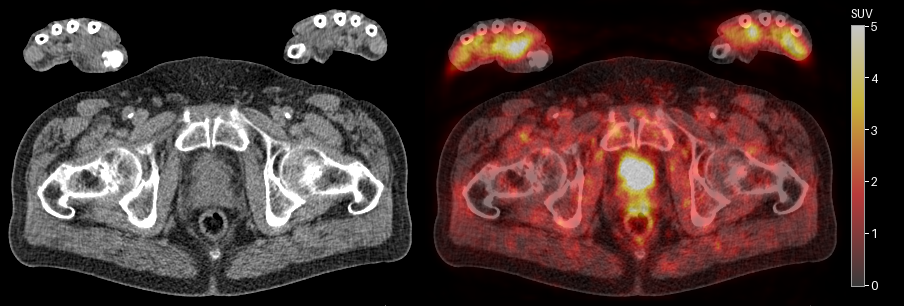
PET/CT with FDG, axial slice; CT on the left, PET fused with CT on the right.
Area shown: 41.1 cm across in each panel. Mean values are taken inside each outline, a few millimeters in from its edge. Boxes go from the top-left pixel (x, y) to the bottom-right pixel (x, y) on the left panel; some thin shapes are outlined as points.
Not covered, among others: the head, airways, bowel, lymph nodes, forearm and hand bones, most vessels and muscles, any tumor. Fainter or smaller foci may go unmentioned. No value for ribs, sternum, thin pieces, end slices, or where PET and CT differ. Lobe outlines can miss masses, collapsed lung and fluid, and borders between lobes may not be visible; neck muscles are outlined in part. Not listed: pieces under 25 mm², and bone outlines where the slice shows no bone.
The slice passes through the pelvis.
On this slice:
Urinary bladder: (194, 153) to (225, 174); peak above SUV 5, the top of the scale
Left femoral artery: (285, 107) to (291, 117)
Right femoral artery: (123, 107) to (133, 117)
Left femoral vein: (271, 107) to (284, 123)
Right femoral vein: (134, 110) to (147, 123)
Left gluteus maximus: (229, 212) to (388, 277); SUVmean 1.0
Right gluteus maximus: (31, 218) to (193, 277); SUVmean 0.8
Left iliopsoas: (299, 115) to (342, 154); SUVmean 1.1
Right iliopsoas: (78, 122) to (113, 151); SUVmean 1.8
Left acetabulum and ischium: (263, 135) to (304, 228); SUVmean 1.3
Left pubic bone: (212, 110) to (248, 151); SUVmean 1.8
Right acetabulum and ischium: (120, 144) to (159, 228); SUVmean 1.2
Right pubic bone: (175, 110) to (208, 151); SUVmean 1.9
Coccyx or lowest sacrum: (211, 252) to (217, 258)
Left femur: (280, 145) to (383, 214); SUVmean 0.8
Right femur: (37, 147) to (141, 218); SUVmean 0.8
Increased uptake in or close to the urinary bladder lies at (195, 157) to (228, 191); peak above SUV 5, the top of the scale.
A focus of increased uptake lies in or next to an elbow, forearm or hand, at (71, 39) to (102, 55); peak above SUV 5, the top of the scale. A focus of increased uptake lies in or next to an elbow, forearm or hand, at (323, 26) to (331, 36); peak above SUV 5, the top of the scale. There is a focus of increased uptake in or next to an elbow, forearm or hand (peak SUV 4.7 in this picture), at (359, 35) to (373, 52).
Further areas of uptake in the abdomen or pelvis: (215, 201) to (222, 214) and (204, 207) to (212, 211); brightest of these: peak SUV 4.7 in this picture.